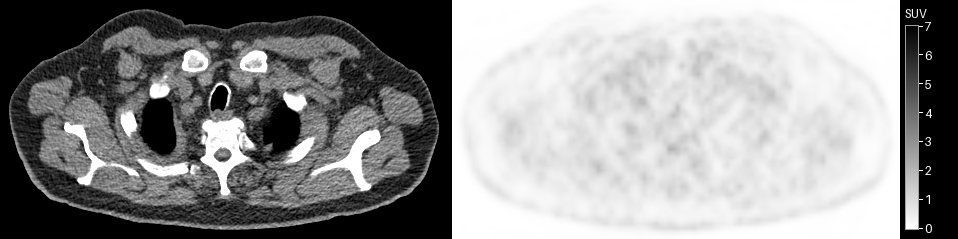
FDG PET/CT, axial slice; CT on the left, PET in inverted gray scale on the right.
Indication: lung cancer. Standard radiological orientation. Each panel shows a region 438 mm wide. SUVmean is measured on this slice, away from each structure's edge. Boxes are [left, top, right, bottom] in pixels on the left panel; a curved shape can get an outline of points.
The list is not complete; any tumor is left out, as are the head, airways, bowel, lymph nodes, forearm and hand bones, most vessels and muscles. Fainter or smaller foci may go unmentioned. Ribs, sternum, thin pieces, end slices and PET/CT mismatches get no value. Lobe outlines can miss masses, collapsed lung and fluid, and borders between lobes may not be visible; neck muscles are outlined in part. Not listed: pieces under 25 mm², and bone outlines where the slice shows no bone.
Lower neck and top of the chest.
The left upper lobe is at [265, 108, 297, 149]. The right upper lobe is at [141, 99, 174, 152], SUVmean 0.6. Left thyroid lobe: [230, 72, 252, 88]. Right thyroid lobe: [199, 74, 211, 85]. Left deep back muscles [229, 165, 262, 194]: SUVmean 0.8. The right deep back muscles are at [185, 167, 217, 192], SUVmean 0.8. Left clavicle [240, 50, 267, 72]: SUVmean 1.2. The right clavicle is at [181, 49, 207, 71], SUVmean 1.2. Left scapula outline 373,129 378,132 379,139 361,153 362,173 370,185 367,189 360,189 351,173 343,168 314,174 342,159 359,135: SUVmean 0.8. Right scapula: outline 66,123 83,127 89,148 99,159 121,161 137,171 140,177 129,174 122,167 104,165 93,173 89,183 80,183 78,179 89,171 91,162 82,140 65,130. Vertebrae (parts of three levels), [205, 119, 241, 132] and outline 209,127 231,131 237,149 251,159 238,161 228,170 225,175 228,192 225,194 218,173 202,160 206,155 and [191, 165, 197, 172], SUVmean 1.0. Right ribs at [151, 85, 167, 98] and [121, 115, 135, 134] and [138, 160, 187, 175]. The left ribs are at [285, 95, 304, 110] and [241, 134, 253, 147] and [285, 138, 312, 162].